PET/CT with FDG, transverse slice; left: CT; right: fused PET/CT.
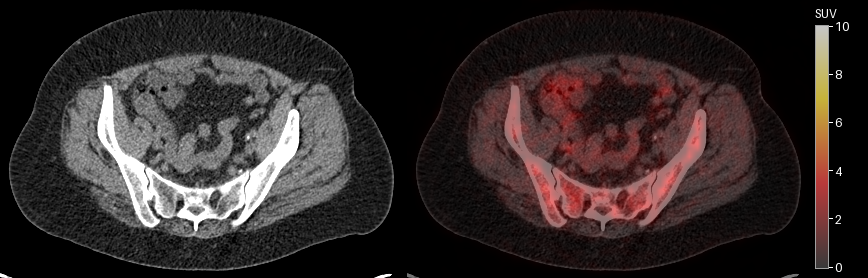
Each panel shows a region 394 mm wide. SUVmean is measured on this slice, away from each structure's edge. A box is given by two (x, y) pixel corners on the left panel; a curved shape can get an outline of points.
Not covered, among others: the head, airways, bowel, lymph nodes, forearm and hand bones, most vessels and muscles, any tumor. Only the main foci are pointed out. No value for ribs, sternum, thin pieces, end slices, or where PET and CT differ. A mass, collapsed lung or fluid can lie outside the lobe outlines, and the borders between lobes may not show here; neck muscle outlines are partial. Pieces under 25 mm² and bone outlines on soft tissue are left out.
The slice passes through the pelvis.
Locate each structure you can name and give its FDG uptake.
| Structure | Location | Uptake |
|---|---|---|
| left iliac artery | (247, 128)-(253, 138) | - |
| right iliac artery | (154, 130)-(158, 136) | - |
| left iliac vein | (243, 140)-(253, 155) | - |
| right iliac vein | (153, 137)-(161, 149) | - |
| left deep back muscles | (200, 222)-(226, 236) | SUVmean about 0.4 |
| right deep back muscles | (165, 219)-(190, 235) | SUVmean about 0.6 |
| left gluteus maximus | outline (331, 180) (341, 182) (341, 189) (335, 195) (280, 216) (264, 226) (250, 226) (254, 217) (274, 202) | SUVmean about 0.5 |
| right gluteus maximus | (86, 188)-(133, 224) | SUVmean about 0.6 |
| left gluteus medius | (273, 96)-(343, 192) | SUVmean about 0.7 |
| right gluteus medius | outline (80, 96) (85, 97) (85, 143) (103, 164) (118, 173) (126, 185) (126, 195) (111, 192) (77, 175) (63, 158) (62, 136) (66, 120) | SUVmean about 0.8 |
| left gluteus minimus | (290, 104)-(315, 166) | SUVmean about 0.8 |
| right gluteus minimus | (85, 91)-(112, 161) | SUVmean about 0.9 |
| left iliopsoas | (253, 90)-(292, 155) | SUVmean about 1.0 |
| right iliopsoas | (113, 97)-(152, 156) | SUVmean about 0.9 |
| left ilium | outline (291, 110) (298, 113) (295, 152) (278, 171) (266, 195) (246, 220) (233, 224) (245, 207) (243, 196) (251, 171) (279, 143) | SUVmean about 2.3 |
| right ilium | outline (105, 85) (112, 90) (116, 141) (125, 153) (144, 167) (149, 191) (147, 206) (158, 219) (153, 226) (140, 220) (119, 164) (100, 139) (97, 127) | SUVmean about 2.2 |
| sacrum | (147, 170)-(247, 230) | SUVmean about 2.5 |